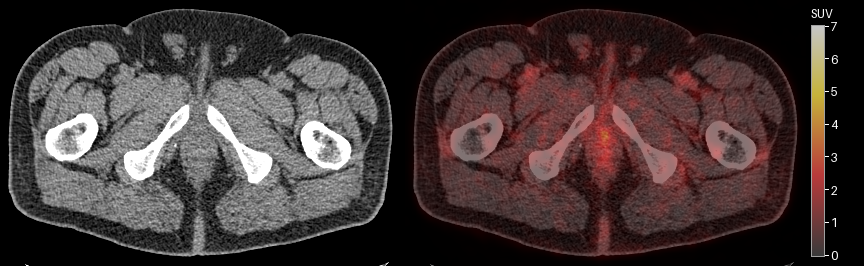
18F-FDG PET/CT, axial slice; left: CT; right: fused PET/CT.
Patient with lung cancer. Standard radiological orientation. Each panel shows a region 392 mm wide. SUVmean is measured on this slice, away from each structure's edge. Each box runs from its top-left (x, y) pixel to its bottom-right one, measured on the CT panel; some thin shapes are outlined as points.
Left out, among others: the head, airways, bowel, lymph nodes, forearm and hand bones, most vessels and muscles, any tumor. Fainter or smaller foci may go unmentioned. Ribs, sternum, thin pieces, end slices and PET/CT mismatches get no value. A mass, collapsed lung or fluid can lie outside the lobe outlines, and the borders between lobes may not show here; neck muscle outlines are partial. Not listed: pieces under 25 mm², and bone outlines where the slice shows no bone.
Pelvic level.
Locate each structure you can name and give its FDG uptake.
Left gluteus maximus (219, 173) to (358, 232): SUVmean 0.5. The right gluteus maximus is at (37, 163) to (180, 230), SUVmean 0.5. Left iliopsoas (298, 96) to (317, 119): SUVmean 0.7. Right iliopsoas (82, 91) to (103, 113): SUVmean 0.6. Left inferior pubic (ischiopubic) ramus and ischium, outline (207, 103) (220, 112) (239, 143) (270, 157) (269, 170) (260, 181) (248, 181) (241, 160) (208, 119), SUVmean 1.0. Right inferior pubic (ischiopubic) ramus and ischium outline (185, 105) (189, 106) (186, 122) (161, 146) (152, 173) (146, 178) (134, 179) (125, 168) (125, 154) (146, 148) (161, 135) (171, 116): SUVmean 0.9. The left femur is at (301, 121) to (350, 168), SUVmean 0.6. Right femur (46, 113) to (97, 160): SUVmean 0.5.